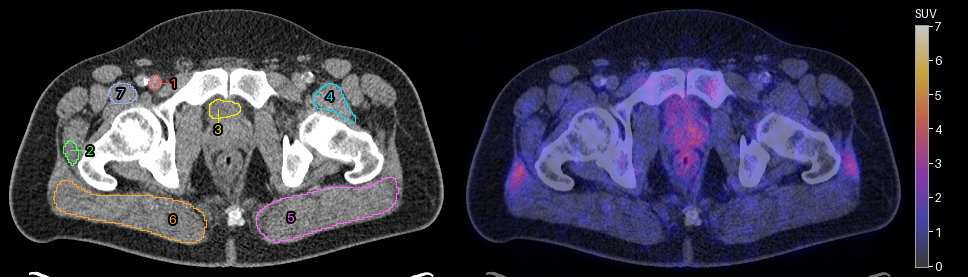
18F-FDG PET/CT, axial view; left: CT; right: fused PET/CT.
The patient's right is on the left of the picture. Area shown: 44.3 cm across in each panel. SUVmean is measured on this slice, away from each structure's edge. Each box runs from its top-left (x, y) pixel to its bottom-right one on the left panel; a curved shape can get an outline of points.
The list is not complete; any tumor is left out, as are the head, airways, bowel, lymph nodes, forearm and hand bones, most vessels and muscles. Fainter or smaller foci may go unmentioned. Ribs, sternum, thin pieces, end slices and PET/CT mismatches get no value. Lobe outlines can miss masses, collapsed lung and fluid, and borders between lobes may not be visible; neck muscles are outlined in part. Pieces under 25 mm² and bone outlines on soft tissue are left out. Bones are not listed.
The slice passes through the pelvis.
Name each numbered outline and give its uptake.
1: right femoral vein
2: right gluteus medius
3: urinary bladder, peak SUV 2.8 in this picture
4: left iliopsoas, SUVmean 1.0
5: left gluteus maximus, SUVmean 0.8
6: right gluteus maximus, SUVmean 0.9
7: right iliopsoas, SUVmean 0.8
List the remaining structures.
Left femoral artery: (304, 72) to (312, 82)
Right femoral artery: (136, 75) to (147, 85)
Left femoral vein: (293, 74) to (301, 86)